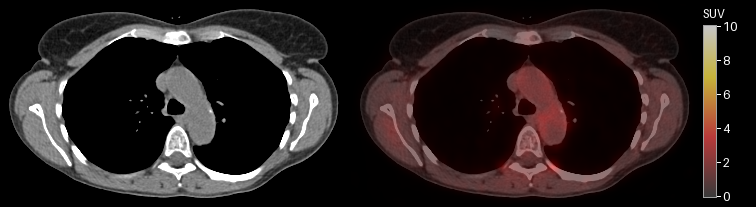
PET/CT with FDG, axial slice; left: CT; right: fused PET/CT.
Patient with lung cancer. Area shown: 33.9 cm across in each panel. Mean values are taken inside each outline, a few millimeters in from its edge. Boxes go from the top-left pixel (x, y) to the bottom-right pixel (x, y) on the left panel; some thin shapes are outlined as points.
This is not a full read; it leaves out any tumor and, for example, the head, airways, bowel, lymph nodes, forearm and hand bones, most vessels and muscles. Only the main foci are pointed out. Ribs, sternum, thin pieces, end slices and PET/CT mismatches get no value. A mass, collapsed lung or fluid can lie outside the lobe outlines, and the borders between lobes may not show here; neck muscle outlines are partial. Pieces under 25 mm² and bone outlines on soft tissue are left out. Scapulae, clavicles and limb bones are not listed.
Thoracic level.
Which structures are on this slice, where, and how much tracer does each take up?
Anatomy and uptake:
Left lower lobe: (194, 142) to (270, 173); SUVmean about 0.4
Right lower lobe: (82, 136) to (164, 172); SUVmean about 0.4
Left upper lobe: (179, 37) to (290, 152); SUVmean about 0.3
Right upper lobe: (62, 37) to (176, 150); SUVmean about 0.3
Aorta: (168, 68) to (215, 144); SUVmean about 1.8
Left deep back muscles: (184, 173) to (212, 188); SUVmean about 1.2
Right deep back muscles: (144, 171) to (175, 188); SUVmean about 1.4
Sternum: (163, 31) to (189, 44)
Vertebra: (165, 127) to (190, 156) and (157, 164) to (194, 178); SUVmean about 1.4
Right ribs: (108, 31) to (133, 44) and (59, 80) to (66, 93) and (56, 105) to (61, 118) and (60, 125) to (67, 141) and (73, 146) to (86, 164)
Left ribs: (221, 32) to (235, 38) and (282, 71) to (290, 84) and (291, 94) to (297, 105) and (290, 112) to (293, 124) and (279, 131) to (287, 148) and outline (193, 158) (208, 169) (222, 174) (240, 176) (254, 169) (260, 170) (250, 178) (235, 181) (214, 179) (200, 168)